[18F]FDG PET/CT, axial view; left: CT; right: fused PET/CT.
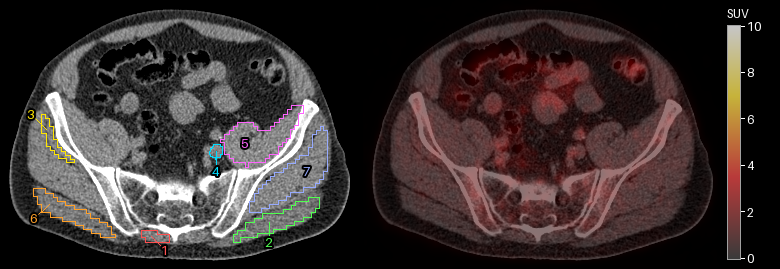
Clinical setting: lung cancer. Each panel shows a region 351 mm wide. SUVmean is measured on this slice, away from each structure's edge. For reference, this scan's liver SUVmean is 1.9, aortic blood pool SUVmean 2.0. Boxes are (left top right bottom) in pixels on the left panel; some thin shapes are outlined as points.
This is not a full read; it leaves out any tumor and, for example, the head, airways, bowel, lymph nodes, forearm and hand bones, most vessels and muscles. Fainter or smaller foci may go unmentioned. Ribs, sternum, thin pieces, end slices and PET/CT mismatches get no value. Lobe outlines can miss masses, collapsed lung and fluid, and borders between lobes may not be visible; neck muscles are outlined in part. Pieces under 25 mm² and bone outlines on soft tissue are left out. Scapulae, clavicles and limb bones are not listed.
Pelvis.
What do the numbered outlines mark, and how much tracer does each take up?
1: right deep back muscles
2: left gluteus maximus, SUVmean 0.7
3: right gluteus minimus
4: left iliac vein
5: left iliopsoas, SUVmean 0.8
6: right gluteus maximus, SUVmean 0.5
7: left gluteus medius, SUVmean 0.8
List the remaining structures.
Left iliac artery: (210 131 222 139)
Right iliac artery: (132 137 142 145)
Right iliac vein: (130 143 139 154)
Left deep back muscles: (187 234 207 242)
Right gluteus medius: (25 126 99 208); SUVmean 0.7
Left gluteus minimus: (299 134 311 154)
Right iliopsoas: (62 105 128 162); SUVmean 0.8
Left hip bone: outline 304,100 313,101 317,111 306,124 299,148 260,178 236,227 223,236 215,236 212,229 229,204 238,171 257,168 283,148 298,125; SUVmean 1.2
Right hip bone: outline 52,92 59,94 69,134 83,154 100,166 114,169 114,182 131,221 129,230 132,233 124,233 113,224 95,181 56,136 55,118 46,100; SUVmean 1.3
Sacrum: (117 171 234 240); SUVmean 1.0